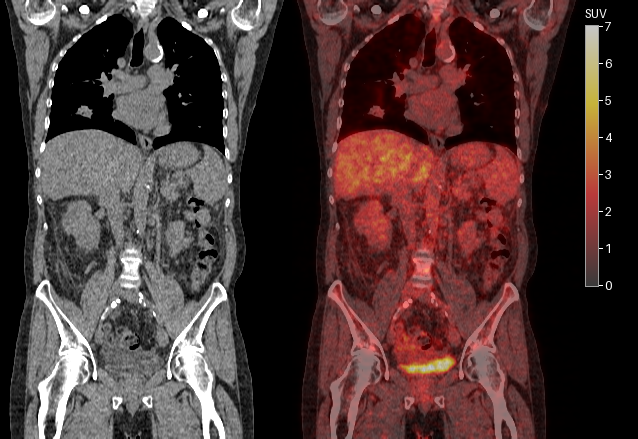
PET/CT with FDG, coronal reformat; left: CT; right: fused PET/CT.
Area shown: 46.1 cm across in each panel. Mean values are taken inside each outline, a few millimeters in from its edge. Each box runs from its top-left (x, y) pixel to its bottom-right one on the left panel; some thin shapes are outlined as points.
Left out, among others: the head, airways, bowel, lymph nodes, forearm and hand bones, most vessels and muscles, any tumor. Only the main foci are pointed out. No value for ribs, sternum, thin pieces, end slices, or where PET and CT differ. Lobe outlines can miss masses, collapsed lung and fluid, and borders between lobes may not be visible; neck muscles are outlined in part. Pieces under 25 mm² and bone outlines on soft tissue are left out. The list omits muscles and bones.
The plane lies in the middle of the trunk.
[{"structure": "urinary bladder", "location": "(105, 356) to (162, 374)", "uptake": "peak above SUV 7, the top of the scale"}, {"structure": "right kidney", "location": "(62, 199) to (99, 249)", "uptake": "SUVmean 2.2, below the liver"}, {"structure": "liver", "location": "(41, 129) to (141, 200)", "uptake": "SUVmean 2.7"}, {"structure": "left lower lobe", "location": "(153, 113) to (224, 153)", "uptake": "SUVmean 0.3, well below the liver"}, {"structure": "right lower lobe", "location": "(46, 99) to (134, 143)", "uptake": "SUVmean 0.6, well below the liver"}, {"structure": "right middle lobe", "location": "(88, 90) to (108, 104) and (72, 94) to (86, 104) and (51, 105) to (55, 108)"}, {"structure": "left upper lobe", "location": "(157, 19) to (222, 119)", "uptake": "SUVmean 0.5, well below the liver"}, {"structure": "right upper lobe", "location": "(52, 15) to (132, 104)", "uptake": "SUVmean 0.6, well below the liver"}, {"structure": "pancreas", "location": "(162, 180) to (181, 200)", "uptake": "SUVmean 2.1, below the liver"}, {"structure": "spleen", "location": "(185, 144) to (226, 202)", "uptake": "SUVmean 2.2, below the liver"}, {"structure": "stomach", "location": "(158, 141) to (197, 168)", "uptake": "SUVmean 2.2, below the liver"}, {"structure": "myocardium", "location": "(157, 124) to (167, 132)"}, {"structure": "left atrium", "location": "(118, 92) to (161, 128)", "uptake": "SUVmean 1.5, below the liver"}, {"structure": "aorta", "location": "(133, 174) to (150, 234) and (144, 45) to (160, 59)", "uptake": "SUVmean 2.1, below the liver"}, {"structure": "left iliac artery", "location": "outline (139, 293) (142, 293) (148, 301) (155, 306) (155, 309) (160, 315) (161, 324) (157, 322) (153, 311) (149, 310) (146, 305) (140, 303)"}, {"structure": "right iliac artery", "location": "outline (113, 300) (119, 301) (117, 305) (109, 311) (99, 327) (99, 321) (103, 311) (107, 306) (110, 305)"}, {"structure": "left iliac vein", "location": "(121, 289) to (138, 303) and (156, 326) to (167, 346)", "uptake": "SUVmean 1.6, below the liver"}, {"structure": "right common iliac vein", "location": "(109, 283) to (120, 301)", "uptake": "SUVmean 2.0, below the liver"}, {"structure": "right iliac vein", "location": "(95, 328) to (103, 342)", "uptake": "SUVmean 1.4, below the liver"}, {"structure": "inferior vena cava", "location": "(98, 176) to (122, 243) and (118, 141) to (127, 157)", "uptake": "SUVmean 1.9, below the liver"}, {"structure": "portal and splenic vein", "location": "(160, 188) to (165, 192)"}, {"structure": "pulmonary artery", "location": "(106, 75) to (143, 93) and (148, 66) to (164, 82)", "uptake": "SUVmean 1.5, below the liver"}]